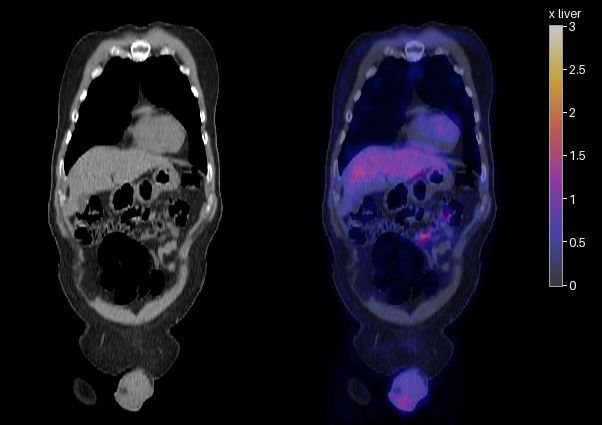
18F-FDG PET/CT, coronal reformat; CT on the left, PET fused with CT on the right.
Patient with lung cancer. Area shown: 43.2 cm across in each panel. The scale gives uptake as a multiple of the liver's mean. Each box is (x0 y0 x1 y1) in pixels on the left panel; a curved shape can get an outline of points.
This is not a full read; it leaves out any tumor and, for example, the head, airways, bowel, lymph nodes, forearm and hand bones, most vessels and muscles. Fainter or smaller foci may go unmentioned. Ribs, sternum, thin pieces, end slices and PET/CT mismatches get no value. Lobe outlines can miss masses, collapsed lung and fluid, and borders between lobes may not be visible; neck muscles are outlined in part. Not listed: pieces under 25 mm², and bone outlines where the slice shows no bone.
The plane lies in the front part of the trunk.
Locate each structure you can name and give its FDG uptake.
Gallbladder at (77 194 89 211). Liver (66 147 171 215): here 0.9 times the whole liver's mean. Lower lobe of the left lung: (190 150 196 161). The lower lobe of the right lung is at outline 83,144 90,144 90,146 88,149 83,149 77,158 71,162 66,174 64,162 67,150 73,150 74,147 82,147. The middle lobe of the right lung is at (69 97 132 149), about 0.2 x liver. The upper lobe of the left lung is at outline 160,56 171,56 181,74 188,78 189,90 195,97 198,106 199,133 205,150 206,171 203,171 199,165 194,165 192,161 192,156 197,155 197,150 190,149 190,134 185,116 175,115 171,108 168,108 167,105 162,105 161,102 153,102 147,96 143,84 140,83 138,62 145,62 146,59 159,59, about 0.2 x liver. The upper lobe of the right lung is at (87 56 136 102), about 0.2 x liver. Stomach with its contents, (110 166 179 211), about 0.3 x liver. Heart muscle: (159 116 186 149). Left ventricle, (164 125 181 149), about 0.6 x liver. Right ventricle, (130 106 166 152), about 0.5 x liver. Sternum: (131 41 149 58). Right ribs: (93 69 101 77) and (80 91 85 99) and (72 112 77 121) and (66 131 70 143) and (60 159 63 174). Left ribs: (180 66 188 74) and (192 87 197 96) and (200 112 203 121) and (203 134 206 143) and (207 162 211 180).